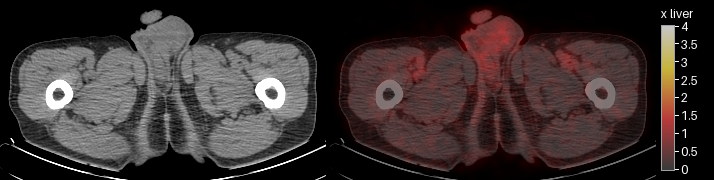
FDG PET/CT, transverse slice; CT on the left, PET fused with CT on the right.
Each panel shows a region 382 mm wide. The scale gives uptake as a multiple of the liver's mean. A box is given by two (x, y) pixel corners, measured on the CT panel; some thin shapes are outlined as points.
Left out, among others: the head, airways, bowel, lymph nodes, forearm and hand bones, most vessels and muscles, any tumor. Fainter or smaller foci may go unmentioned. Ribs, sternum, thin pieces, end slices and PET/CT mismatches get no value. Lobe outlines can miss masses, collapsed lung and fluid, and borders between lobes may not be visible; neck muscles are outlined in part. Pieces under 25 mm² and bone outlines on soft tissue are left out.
Level of the upper thighs, below the pelvic bones.
| Structure | Location | Uptake |
|---|---|---|
| left gluteus maximus | (212, 115)-(276, 154) | mean uptake 0.2 times the liver's |
| right gluteus maximus | (53, 120)-(125, 156) | mean uptake 0.3 times the liver's |
| left femur | (255, 77)-(285, 108) | mean uptake 0.2 times the liver's |
| right femur | (45, 79)-(72, 109) | mean uptake 0.1 times the liver's |